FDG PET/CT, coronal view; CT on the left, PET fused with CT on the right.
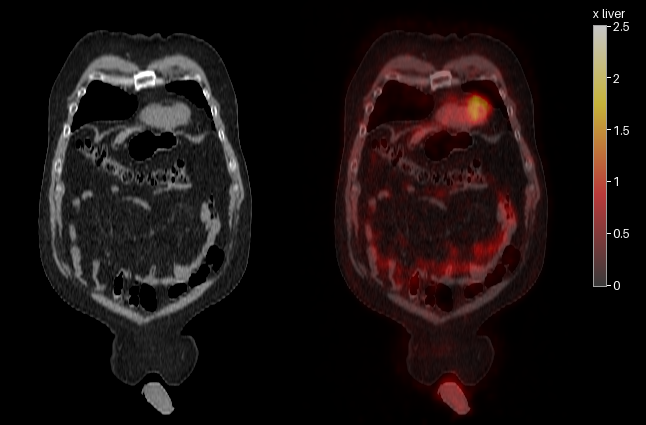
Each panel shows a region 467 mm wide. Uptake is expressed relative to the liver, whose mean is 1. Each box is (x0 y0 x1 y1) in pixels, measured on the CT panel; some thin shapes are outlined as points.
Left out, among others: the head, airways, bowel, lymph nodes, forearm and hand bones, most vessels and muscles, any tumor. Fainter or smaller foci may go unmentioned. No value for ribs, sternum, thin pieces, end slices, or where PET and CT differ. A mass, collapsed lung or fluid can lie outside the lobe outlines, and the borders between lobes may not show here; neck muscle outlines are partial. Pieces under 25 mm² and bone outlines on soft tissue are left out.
The plane lies in the front part of the trunk.
Outlined structures:
- Liver: (114 128 142 143)
- Right middle lobe: (72 84 136 130); mean uptake 0.1 times the liver's
- Left upper lobe: outline 173,81 196,81 202,91 205,102 209,106 210,115 208,115 204,105 198,105 197,102 193,102 185,93 168,90 167,84 172,84; mean uptake 0.2 times the liver's
- Right upper lobe: (91 81 110 86) and (113 87 117 90)
- Stomach: (127 131 177 161); mean uptake 0.2 times the liver's
- Myocardium: (173 103 190 124)
- Right ventricle: (141 103 176 127); mean uptake 0.7 times the liver's
- Sternum: (134 72 155 90)
- Right ribs: (78 87 85 96) and (70 106 77 111) and (64 128 69 136)
- Left rib: (211 106 216 115)